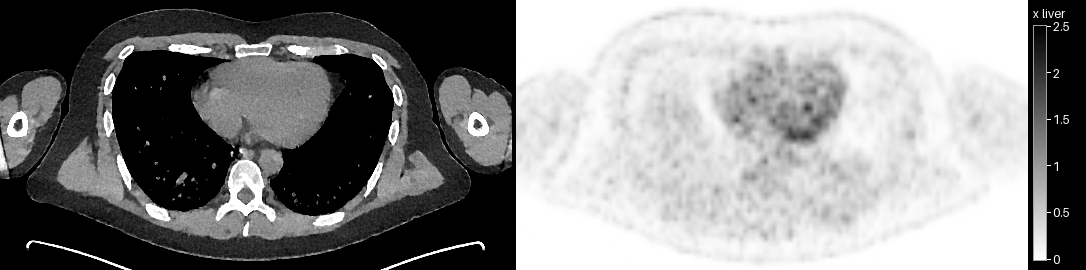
18F-FDG PET/CT, transverse slice; CT on the left, PET in inverted gray scale on the right.
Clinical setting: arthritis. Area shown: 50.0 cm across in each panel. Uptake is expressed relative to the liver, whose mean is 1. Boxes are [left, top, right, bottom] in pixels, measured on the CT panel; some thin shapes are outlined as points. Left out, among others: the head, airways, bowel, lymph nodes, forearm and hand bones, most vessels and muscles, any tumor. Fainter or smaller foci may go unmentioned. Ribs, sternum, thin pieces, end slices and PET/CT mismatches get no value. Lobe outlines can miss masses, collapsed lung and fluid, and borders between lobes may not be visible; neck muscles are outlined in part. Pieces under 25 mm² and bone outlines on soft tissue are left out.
The slice passes through the chest.
Lower lobe of the left lung, [270, 114, 390, 216], about 0.3 x liver. The lower lobe of the right lung is at [113, 106, 232, 211], about 0.4 x liver. Middle lobe of the right lung [112, 49, 221, 119]: about 0.2 x liver. Upper lobe of the left lung, [316, 54, 393, 120], about 0.2 x liver. The heart muscle is at outline 298,62 313,62 327,72 333,90 330,111 310,137 296,145 278,145 269,136 287,138 296,135 320,111 324,97 321,76 311,69 294,72 257,109 254,120 249,115 249,107 275,76, about 0.7 x liver. Left atrium: [254, 122, 270, 137]. Right atrium [192, 84, 247, 137]: about 0.8 x liver. Left ventricle [255, 70, 323, 137]: about 1.1 x liver. Right ventricle, [217, 58, 297, 109], about 0.8 x liver. Aorta, [259, 149, 283, 173], about 0.7 x liver. Left paraspinal muscles, [251, 213, 302, 237], about 0.3 x liver. The right paraspinal muscles are at [189, 213, 242, 234], about 0.3 x liver. The left humerus is at [468, 112, 489, 136], about 0.2 x liver. The right humerus is at [6, 112, 28, 137], about 0.2 x liver. Sternum at [235, 44, 271, 56]. The vertebrae (parts of two levels) are at [216, 160, 274, 219] and [242, 227, 248, 236], about 0.6 x liver. The right ribs are at [169, 45, 176, 51] and [120, 46, 133, 57] and [104, 73, 114, 94] and [104, 112, 113, 135] and [117, 155, 130, 188] and [146, 204, 168, 220]. Left ribs: [334, 46, 347, 54] and [372, 53, 385, 68] and [392, 86, 400, 105] and [389, 121, 397, 145] and [365, 162, 382, 195] and [313, 212, 344, 225].